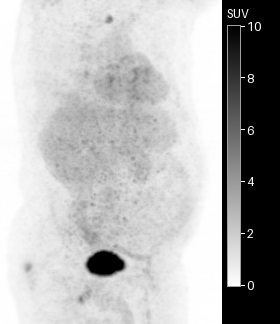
FDG PET of the trunk, maximum intensity projection, right anterior oblique view, rotated 35°, shoulders to thighs, in inverted gray scale.
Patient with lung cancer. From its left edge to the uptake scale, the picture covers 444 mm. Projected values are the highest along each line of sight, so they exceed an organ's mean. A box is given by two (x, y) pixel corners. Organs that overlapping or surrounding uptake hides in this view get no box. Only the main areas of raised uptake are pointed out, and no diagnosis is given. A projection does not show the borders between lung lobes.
Heart, (90, 53)-(172, 111), SUV up to 5.2 here. Liver (35, 95)-(165, 201): around SUV 2.7 as projected. Left kidney (111, 137)-(157, 186): SUV up to 4.2 here. Bladder (82, 247)-(128, 279): peak above the display maximum of SUV 10.
There is a focus of increased uptake in the left lung field, in or next to the upper lobe of the left lung (SUV up to 5.2 here), at (103, 15)-(113, 24). A focus of increased uptake lies in the chest, right of the midline, at (83, 70)-(90, 79); SUV up to 3.7 here. Focal uptake in the chest, left of the midline, at (126, 55)-(135, 65): SUV up to 3.5 here.